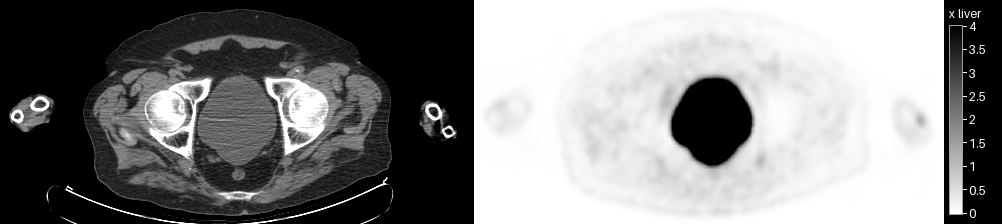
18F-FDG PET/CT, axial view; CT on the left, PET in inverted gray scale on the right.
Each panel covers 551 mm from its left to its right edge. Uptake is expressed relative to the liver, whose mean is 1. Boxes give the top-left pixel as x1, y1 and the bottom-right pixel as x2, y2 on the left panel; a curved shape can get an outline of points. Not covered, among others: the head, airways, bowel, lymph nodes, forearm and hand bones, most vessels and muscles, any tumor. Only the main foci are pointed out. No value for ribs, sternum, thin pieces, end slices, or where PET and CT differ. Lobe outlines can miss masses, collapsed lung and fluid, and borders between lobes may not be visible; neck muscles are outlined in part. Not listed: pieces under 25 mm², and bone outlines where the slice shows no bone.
Pelvic level.
Anatomy and uptake:
Bladder: x1=198 y1=76 x2=275 y2=158; peak above the display maximum of 4 x liver
Left external iliac or femoral artery: x1=295 y1=66 x2=304 y2=72
Right femoral artery: x1=169 y1=69 x2=176 y2=76
Left external iliac or femoral vein: x1=286 y1=70 x2=294 y2=76
Right femoral vein: x1=178 y1=72 x2=184 y2=78
Left gluteus maximus: outline 352,134 361,136 361,146 357,149 340,149 334,153 356,151 360,155 358,164 351,165 343,172 327,172 282,198 264,197 265,192 280,176 309,162 338,137; about 0.3 x liver
Right gluteus maximus: outline 119,147 154,156 164,170 203,184 214,196 196,192 174,193 138,182 134,176 148,168 123,167 117,159 116,151; about 0.4 x liver
Left gluteus medius: x1=344 y1=98 x2=370 y2=134
Right gluteus medius: x1=98 y1=108 x2=126 y2=143; about 0.4 x liver
Left gluteus minimus: outline 350,89 353,90 350,107 341,122 332,129 332,122
Right gluteus minimus: x1=121 y1=118 x2=144 y2=137
Left iliopsoas muscle: x1=301 y1=67 x2=338 y2=84; about 0.3 x liver
Right iliopsoas muscle: x1=136 y1=72 x2=170 y2=86; about 0.4 x liver
Left pelvic bone around the acetabulum: x1=266 y1=78 x2=323 y2=153; about 0.2 x liver
Right pelvic bone around the acetabulum: x1=150 y1=79 x2=210 y2=157; about 0.4 x liver
Coccyx or lowest sacrum: x1=220 y1=192 x2=257 y2=198
Left femur: x1=289 y1=88 x2=328 y2=127; about 0.1 x liver
Right femur: x1=144 y1=90 x2=186 y2=132; about 0.3 x liver